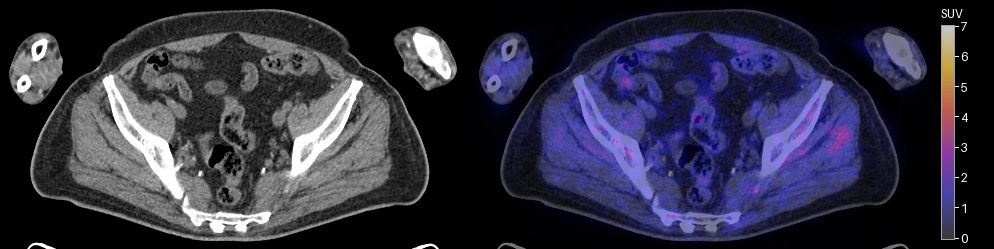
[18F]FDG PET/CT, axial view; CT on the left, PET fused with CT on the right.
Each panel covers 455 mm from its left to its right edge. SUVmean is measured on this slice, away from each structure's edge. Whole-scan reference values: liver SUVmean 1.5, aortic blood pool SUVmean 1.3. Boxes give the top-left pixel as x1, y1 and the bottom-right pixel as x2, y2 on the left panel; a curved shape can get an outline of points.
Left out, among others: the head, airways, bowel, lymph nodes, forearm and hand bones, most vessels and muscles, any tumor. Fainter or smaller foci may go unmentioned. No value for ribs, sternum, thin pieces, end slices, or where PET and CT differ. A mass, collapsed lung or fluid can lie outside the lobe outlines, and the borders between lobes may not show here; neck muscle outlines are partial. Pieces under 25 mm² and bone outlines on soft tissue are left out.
The slice passes through the pelvis.
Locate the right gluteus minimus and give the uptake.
Outline 97,89 102,90 114,125 139,150 142,162 121,153 107,139 92,109 92,94; SUVmean 1.4.
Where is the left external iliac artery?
At x1=283 y1=100 x2=291 y2=109.
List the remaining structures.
Right iliopsoas: x1=120 y1=86 x2=173 y2=137; SUVmean 1.3
Left iliopsoas: x1=286 y1=81 x2=348 y2=134; SUVmean 1.2
Right gluteus maximus: outline 74,160 170,201 187,215 188,223 172,222 80,182 71,171; SUVmean 0.8
Left gluteus minimus: outline 363,90 373,98 364,122 344,146 330,156 321,157 321,150 348,125 355,97; SUVmean 1.2
Right iliac vein: x1=172 y1=104 x2=185 y2=119
Right ilium: outline 109,75 133,119 167,143 173,165 177,167 174,176 182,192 180,197 172,193 143,152 124,136 118,126 103,83; SUVmean 1.6
Sacrum: outline 184,198 186,207 204,214 270,212 270,216 260,223 249,220 243,231 237,230 236,223 224,223 222,231 214,231 208,219 199,225 192,222 183,210; SUVmean 1.1
Left gluteus medius: outline 377,101 385,107 387,114 382,156 365,168 309,183 315,170 360,136; SUVmean 1.6
Left ilium: outline 352,80 360,81 362,85 357,90 344,126 307,168 292,176 294,141 316,129 331,114 338,101 348,93; SUVmean 1.6
Left external iliac vein: x1=272 y1=107 x2=287 y2=125
Right gluteus medius: outline 81,98 90,100 94,126 106,145 153,175 153,183 138,182 113,169 97,168 78,159 74,148 74,107; SUVmean 1.2
Right external iliac artery: x1=166 y1=98 x2=174 y2=106
Left gluteus maximus: outline 375,167 384,167 385,179 370,190 321,206 288,222 272,220 275,214 303,195; SUVmean 1.0